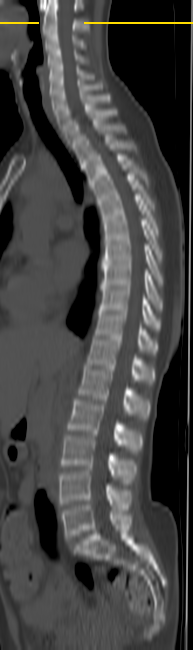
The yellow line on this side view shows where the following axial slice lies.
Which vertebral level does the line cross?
The slice is at C2.
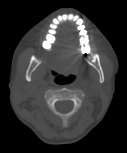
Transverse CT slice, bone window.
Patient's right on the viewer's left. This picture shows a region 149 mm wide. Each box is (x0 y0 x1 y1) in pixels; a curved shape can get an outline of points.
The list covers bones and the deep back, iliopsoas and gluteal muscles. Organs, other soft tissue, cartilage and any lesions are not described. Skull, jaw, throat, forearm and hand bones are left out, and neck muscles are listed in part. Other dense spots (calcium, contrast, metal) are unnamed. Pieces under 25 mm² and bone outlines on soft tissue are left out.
Anatomy:
C2 vertebra: (45 88 83 126)